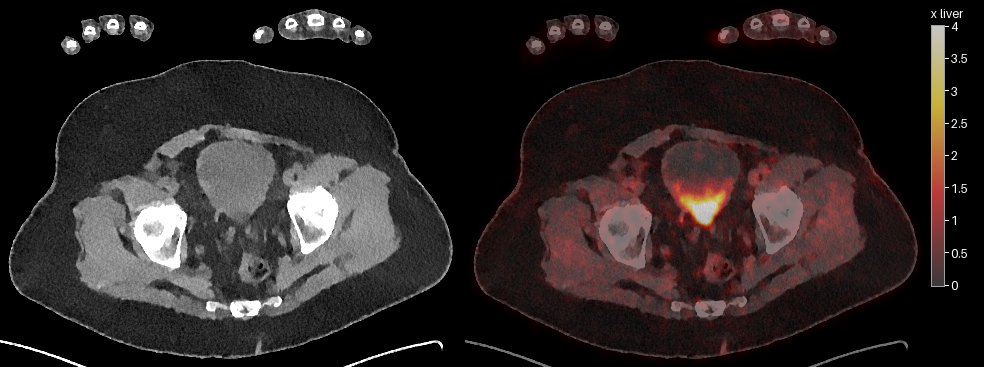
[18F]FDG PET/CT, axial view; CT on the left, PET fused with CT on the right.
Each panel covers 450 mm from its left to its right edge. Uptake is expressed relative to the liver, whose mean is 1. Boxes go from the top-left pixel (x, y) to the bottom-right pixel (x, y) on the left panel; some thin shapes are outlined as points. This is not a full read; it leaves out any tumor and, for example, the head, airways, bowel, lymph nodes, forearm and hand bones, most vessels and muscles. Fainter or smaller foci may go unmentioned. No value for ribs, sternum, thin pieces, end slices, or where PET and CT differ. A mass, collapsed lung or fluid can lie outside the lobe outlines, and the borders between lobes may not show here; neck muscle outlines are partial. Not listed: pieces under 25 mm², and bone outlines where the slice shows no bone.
Pelvis.
[{"structure": "urinary bladder", "location": "(198, 140) to (276, 213)", "uptake": "peak over 4 x liver, where the scale ends"}, {"structure": "left external iliac or femoral artery", "location": "(293, 162) to (303, 172)"}, {"structure": "right external iliac or femoral artery", "location": "(157, 178) to (167, 186)"}, {"structure": "left external iliac or femoral vein", "location": "(283, 170) to (293, 184)"}, {"structure": "right external iliac or femoral vein", "location": "(167, 181) to (178, 193)"}, {"structure": "left gluteus maximus", "location": "outline (388, 233) (392, 233) (393, 246) (386, 257) (320, 290) (306, 303) (285, 306) (285, 299) (319, 271) (346, 261) (360, 248)", "uptake": "mean uptake 0.3 times the liver's"}, {"structure": "right gluteus maximus", "location": "outline (90, 264) (112, 271) (128, 281) (196, 299) (204, 305) (206, 314) (188, 314) (173, 307) (110, 294) (86, 281) (85, 267)", "uptake": "mean uptake 0.3 times the liver's"}, {"structure": "left gluteus medius", "location": "(327, 182) to (390, 258)", "uptake": "mean uptake 0.6 times the liver's"}, {"structure": "right gluteus medius", "location": "(80, 219) to (149, 278)", "uptake": "mean uptake 0.5 times the liver's"}, {"structure": "left gluteus minimus", "location": "outline (347, 181) (355, 182) (350, 191) (349, 217) (338, 237) (330, 243) (339, 215) (340, 196)", "uptake": "mean uptake 0.5 times the liver's"}, {"structure": "right gluteus minimus", "location": "outline (119, 216) (132, 231) (133, 237) (149, 260) (140, 258) (117, 229)"}, {"structure": "left iliopsoas", "location": "(294, 158) to (344, 189)", "uptake": "mean uptake 0.4 times the liver's"}, {"structure": "right iliopsoas", "location": "(125, 179) to (167, 203)", "uptake": "mean uptake 0.5 times the liver's"}, {"structure": "left ilium and acetabulum", "location": "(287, 186) to (339, 254)", "uptake": "mean uptake 0.3 times the liver's"}, {"structure": "right ilium and acetabulum", "location": "(134, 206) to (185, 268)", "uptake": "mean uptake 0.3 times the liver's"}, {"structure": "sacrum", "location": "(229, 296) to (280, 317) and (206, 301) to (227, 311)", "uptake": "mean uptake 0.3 times the liver's"}]
Increased uptake in or close to the urinary bladder lies at (215, 191) to (258, 225); peak over 4 x liver, where the scale ends.